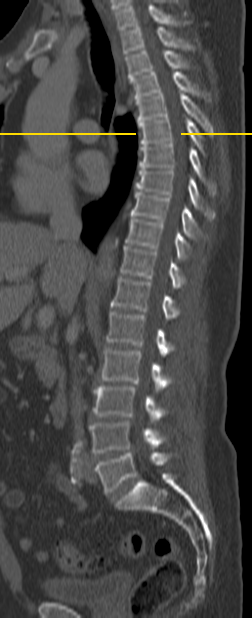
The yellow line on this side view shows where the following axial slice lies.
The line runs through the body of T6.
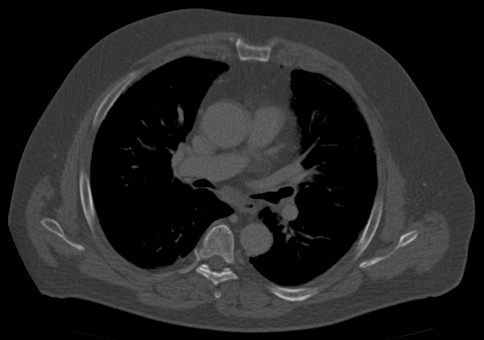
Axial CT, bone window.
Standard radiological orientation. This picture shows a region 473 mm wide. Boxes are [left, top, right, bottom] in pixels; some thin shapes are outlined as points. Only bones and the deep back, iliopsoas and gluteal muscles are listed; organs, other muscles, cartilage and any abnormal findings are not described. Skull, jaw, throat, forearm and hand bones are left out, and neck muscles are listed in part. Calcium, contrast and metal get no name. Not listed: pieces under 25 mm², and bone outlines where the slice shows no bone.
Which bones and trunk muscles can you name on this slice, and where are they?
Part of T5: [214, 291, 219, 297]. The T6 vertebra is at [200, 225, 233, 263] and [196, 267, 238, 283]. Left 5th rib at outline 376,202 381,202 380,218 369,243 354,260 357,244 367,227. The left 6th rib is at [268, 286, 316, 300]. The right 5th rib is at outline 131,73 135,75 122,88 104,118 98,124 93,124 94,116 102,102. The right 6th rib is at [80, 173, 93, 232]. The right 7th rib is at [180, 251, 200, 271]. Sternum: [237, 41, 270, 61]. The left scapula is at outline 414,230 417,234 410,242 398,247 389,255 373,264 365,267 360,266 360,264 365,261 390,253 395,248 403,234. Right scapula: outline 47,218 54,220 60,226 64,235 73,243 81,246 82,249 72,246 45,227 42,220. Left deep back muscles: [222, 282, 264, 307]. Right deep back muscles at [163, 276, 209, 300].